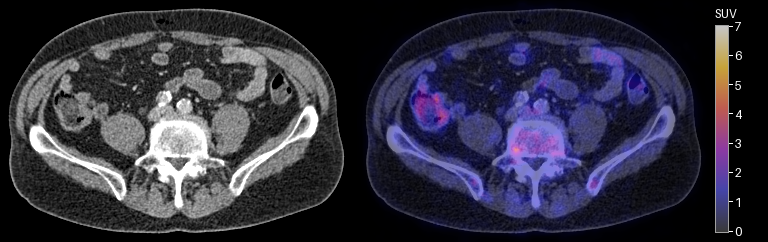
18F-FDG PET/CT, axial slice; CT on the left, PET fused with CT on the right.
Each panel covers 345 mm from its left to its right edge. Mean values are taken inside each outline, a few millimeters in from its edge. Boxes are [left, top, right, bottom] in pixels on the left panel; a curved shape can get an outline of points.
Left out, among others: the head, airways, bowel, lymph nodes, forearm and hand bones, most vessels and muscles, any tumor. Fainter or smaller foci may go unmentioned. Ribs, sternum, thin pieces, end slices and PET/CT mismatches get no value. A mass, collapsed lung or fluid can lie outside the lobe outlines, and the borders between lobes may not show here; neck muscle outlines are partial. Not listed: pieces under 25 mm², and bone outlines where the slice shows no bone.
Lower abdomen, at the iliac crests.
The left common iliac artery is at [176, 99, 192, 112]. Right common iliac artery: [156, 91, 171, 106]. Left common iliac vein: [163, 105, 174, 114]. Right common iliac vein at [147, 107, 162, 121]. Left paraspinal muscles [186, 182, 228, 215]: mean SUV 0.8. The right paraspinal muscles are at [129, 178, 172, 215], mean SUV 0.9. The left gluteus medius is at outline 298,139 308,142 302,158 277,174 249,183 256,168, mean SUV 0.6. The right gluteus medius is at outline 44,155 55,156 95,173 106,182 108,191 99,191 56,172 41,160, mean SUV 0.7. Left psoas muscle [213, 105, 248, 151]: mean SUV 0.7. Left iliacus muscle at [283, 116, 295, 132]. The right psoas muscle is at [103, 115, 143, 151], mean SUV 0.7. Right iliacus muscle at [73, 150, 85, 157] and [95, 159, 105, 163]. Left iliac bone outline 306,105 312,105 317,115 314,132 308,137 298,138 256,166 245,179 242,191 233,194 229,185 236,170 279,145 292,132: mean SUV 1.2. Right iliac bone outline 38,124 70,155 102,165 122,176 126,190 122,200 118,200 109,182 97,172 52,152 36,151 30,143 29,133 30,127: mean SUV 1.3. The vertebra is at [136, 121, 223, 206], mean SUV 2.1.